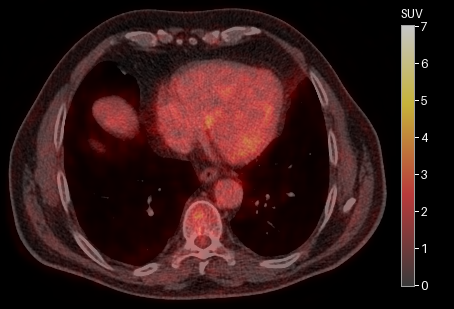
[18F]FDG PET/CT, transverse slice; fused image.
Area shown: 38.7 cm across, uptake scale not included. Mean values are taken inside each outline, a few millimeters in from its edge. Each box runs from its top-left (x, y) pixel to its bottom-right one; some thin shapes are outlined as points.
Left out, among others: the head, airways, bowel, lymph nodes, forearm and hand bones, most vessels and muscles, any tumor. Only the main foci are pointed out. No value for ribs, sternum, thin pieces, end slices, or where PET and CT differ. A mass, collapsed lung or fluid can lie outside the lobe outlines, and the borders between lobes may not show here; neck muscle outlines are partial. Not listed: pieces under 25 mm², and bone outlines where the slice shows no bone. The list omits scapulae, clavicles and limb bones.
Lower chest and upper abdomen.
| Structure | Location | Uptake |
|---|---|---|
| liver | (95, 98) to (135, 134) | SUVmean 2.0 |
| left lower lobe | (232, 124) to (328, 256) | SUVmean 0.4 |
| right lower lobe | (65, 134) to (197, 265) | SUVmean 0.4 |
| right middle lobe | (64, 61) to (138, 151) | SUVmean 0.4 |
| left upper lobe | (282, 80) to (323, 136) | SUVmean 0.4 |
| myocardium | outline (261, 69) (271, 70) (283, 83) (286, 90) (283, 119) (274, 140) (261, 153) (249, 159) (233, 159) (227, 150) (240, 149) (257, 140) (272, 120) (278, 105) (278, 84) (269, 77) (261, 77) (248, 86) (234, 113) (221, 124) (217, 142) (208, 121) (239, 81) | SUVmean 2.2 |
| right atrium | (155, 87) to (204, 151) | SUVmean 2.0 |
| left ventricle | (218, 78) to (278, 149) | SUVmean 2.2 |
| right ventricle | (176, 60) to (257, 120) | SUVmean 1.8 |
| aorta | (215, 180) to (243, 208) | SUVmean 2.0 |
| left deep back muscles | (208, 260) to (258, 280) | SUVmean 0.7 |
| right deep back muscles | (155, 260) to (197, 282) | SUVmean 0.9 |
| vertebrae (parts of two levels) | (172, 201) to (234, 266) and (201, 261) to (207, 271) | SUVmean 2.0 |
| right ribs | (55, 106) to (64, 148) and (58, 172) to (69, 213) and outline (75, 234) (80, 235) (90, 246) (94, 247) (112, 270) (105, 268) (88, 256) (76, 240) and (135, 263) to (158, 274) | - |
| left ribs | (312, 74) to (328, 105) and (329, 132) to (337, 165) and (319, 186) to (335, 231) and (261, 254) to (298, 266) | - |